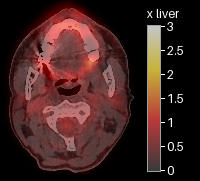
18F-FDG PET/CT, transverse slice; fused image.
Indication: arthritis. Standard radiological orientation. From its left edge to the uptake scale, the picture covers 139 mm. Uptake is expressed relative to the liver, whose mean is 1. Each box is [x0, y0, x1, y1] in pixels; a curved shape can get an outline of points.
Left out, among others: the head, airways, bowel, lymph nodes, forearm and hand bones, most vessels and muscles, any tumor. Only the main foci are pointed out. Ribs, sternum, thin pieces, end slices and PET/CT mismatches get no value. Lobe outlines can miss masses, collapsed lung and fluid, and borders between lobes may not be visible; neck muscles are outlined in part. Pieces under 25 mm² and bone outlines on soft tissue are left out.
Level of the upper cervical spine.
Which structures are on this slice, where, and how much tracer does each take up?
Structures:
Cervical vertebra: [52, 99, 88, 129] and outline 45,108 48,108 48,115 54,117 54,126 58,133 65,136 77,133 74,137 74,147 76,148 74,152 65,149 63,139 49,129 46,120 40,116; about 0.6 x liver